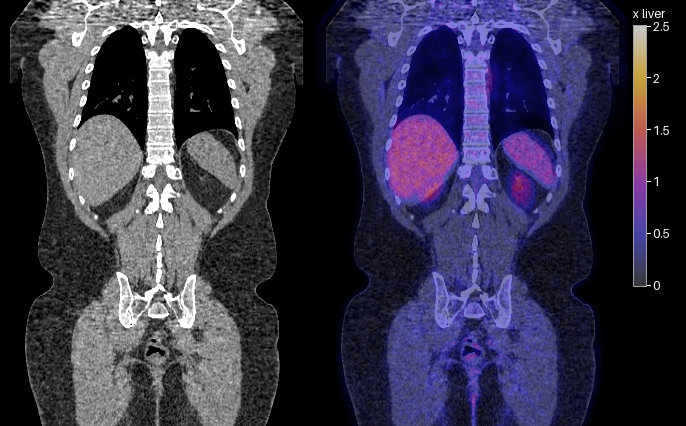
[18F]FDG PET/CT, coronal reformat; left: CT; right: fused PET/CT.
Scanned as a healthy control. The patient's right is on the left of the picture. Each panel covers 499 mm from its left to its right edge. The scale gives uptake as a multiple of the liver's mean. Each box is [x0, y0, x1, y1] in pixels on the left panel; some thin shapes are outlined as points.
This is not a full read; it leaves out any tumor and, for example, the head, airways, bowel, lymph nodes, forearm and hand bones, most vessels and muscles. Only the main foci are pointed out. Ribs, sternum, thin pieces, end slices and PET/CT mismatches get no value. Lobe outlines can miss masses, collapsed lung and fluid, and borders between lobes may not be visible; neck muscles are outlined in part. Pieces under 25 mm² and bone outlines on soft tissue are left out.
The plane lies in the back part of the trunk.
[{"structure": "liver", "location": "[72, 116, 141, 205]", "uptake": "mean uptake on this slice 1.1 times the whole liver's mean"}, {"structure": "left lower lobe", "location": "[175, 41, 237, 148]", "uptake": "mean uptake 0.3 times the liver's"}, {"structure": "right lower lobe", "location": "[79, 57, 146, 148]", "uptake": "mean uptake 0.4 times the liver's"}, {"structure": "left upper lobe", "location": "[180, 29, 216, 52]"}, {"structure": "right upper lobe", "location": "[93, 28, 143, 72]", "uptake": "mean uptake 0.3 times the liver's"}, {"structure": "spleen", "location": "[186, 133, 238, 189]", "uptake": "mean uptake 0.8 times the liver's"}, {"structure": "left deep back muscles", "location": "[163, 205, 199, 290] and [161, 0, 179, 19]", "uptake": "mean uptake 0.3 times the liver's"}, {"structure": "right deep back muscles", "location": "[120, 215, 156, 287] and [136, 0, 156, 21]", "uptake": "mean uptake 0.3 times the liver's"}, {"structure": "left gluteus maximus", "location": "[188, 302, 239, 425]", "uptake": "mean uptake 0.3 times the liver's"}, {"structure": "right gluteus maximus", "location": "[72, 302, 129, 425]", "uptake": "mean uptake 0.3 times the liver's"}, {"structure": "left gluteus medius", "location": "[196, 278, 213, 315]", "uptake": "mean uptake 0.2 times the liver's"}, {"structure": "right gluteus medius", "location": "[101, 275, 119, 321]", "uptake": "mean uptake 0.3 times the liver's"}, {"structure": "left ilium", "location": "[181, 274, 195, 327]", "uptake": "mean uptake 0.4 times the liver's"}, {"structure": "right ilium", "location": "[116, 272, 132, 327]", "uptake": "mean uptake 0.4 times the liver's"}, {"structure": "sacrum", "location": "outline 157,284 162,285 164,290 158,287 154,291 148,305 133,323 129,309 136,305 135,294 143,297 145,291 154,288 and [164, 291, 184, 325] and [147, 303, 168, 317]", "uptake": "mean uptake 0.5 times the liver's"}, {"structure": "left scapula", "location": "outline 235,0 241,0 229,10 227,17 232,25 234,39 243,40 244,50 240,55 231,39 230,23 223,15 213,9 228,9 and [198, 6, 203, 9]", "uptake": "mean uptake 0.3 times the liver's"}, {"structure": "right scapula", "location": "outline 78,0 85,0 88,3 93,4 94,6 97,6 101,3 108,3 104,3 103,5 100,5 89,12 89,14 86,16 86,30 78,46 74,46 72,40 73,32 81,32 85,28 85,16 88,11 87,6 and [115, 0, 118, 2]", "uptake": "mean uptake 0.3 times the liver's"}, {"structure": "vertebrae (parts of 17 levels)", "location": "[155, 0, 159, 5] and [155, 12, 162, 22] and [141, 20, 157, 34] and [161, 20, 177, 36] and [164, 34, 170, 44] and [148, 35, 154, 44] and [148, 53, 168, 66] and [148, 69, 168, 82] and [148, 83, 170, 97] and [148, 98, 171, 112] and [147, 114, 172, 128] and [146, 130, 172, 144] and [146, 148, 173, 163] and [146, 165, 154, 176] and [166, 165, 173, 178] and [146, 184, 157, 210] and [160, 184, 179, 210] and [144, 202, 151, 213] and [169, 203, 171, 213] and [136, 209, 138, 213] and [155, 214, 162, 226] and [157, 234, 160, 249] and [157, 253, 160, 267] and [155, 269, 160, 282]", "uptake": "mean uptake 0.6 times the liver's"}, {"structure": "right ribs", "location": "[131, 22, 140, 27] and [102, 26, 114, 36] and [141, 35, 146, 43] and [91, 47, 98, 55] and [145, 50, 149, 58] and [85, 64, 92, 72] and [82, 81, 88, 88] and [80, 97, 85, 106] and [73, 114, 79, 126] and [69, 139, 74, 150] and [142, 167, 145, 176] and [69, 168, 72, 179] and [79, 196, 83, 204]"}, {"structure": "left ribs", "location": "outline 182,20 187,20 188,22 196,23 197,25 205,25 213,32 213,34 208,33 201,28 179,27 179,22 and [172, 37, 177, 43] and [216, 44, 225, 52] and [169, 50, 173, 59] and [222, 60, 229, 69] and [228, 79, 234, 88] and [232, 98, 238, 107] and [235, 117, 240, 128] and [238, 139, 243, 150] and [240, 165, 243, 176] and [173, 168, 180, 179] and [230, 193, 234, 200] and [218, 209, 221, 213]"}]